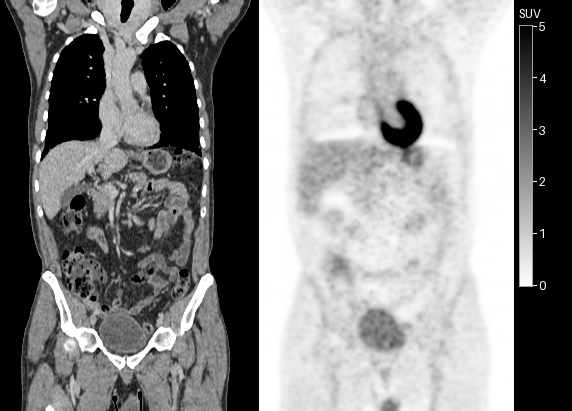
[18F]FDG PET/CT, coronal slice; left: CT; right: PET, darker meaning more uptake.
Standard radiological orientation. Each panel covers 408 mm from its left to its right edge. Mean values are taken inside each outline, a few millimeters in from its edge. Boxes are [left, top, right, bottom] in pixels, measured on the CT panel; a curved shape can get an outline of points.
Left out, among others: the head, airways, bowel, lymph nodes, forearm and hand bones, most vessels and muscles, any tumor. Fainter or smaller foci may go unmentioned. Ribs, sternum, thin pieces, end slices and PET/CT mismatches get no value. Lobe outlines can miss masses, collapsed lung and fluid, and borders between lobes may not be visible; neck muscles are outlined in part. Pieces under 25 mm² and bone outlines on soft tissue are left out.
The plane lies in the middle of the trunk.
| Structure | Location | Uptake |
|---|---|---|
| bladder | [99, 312, 146, 352] | SUV up to 3.5 here |
| gallbladder | [61, 184, 85, 207] | mean SUV 0.5 |
| liver | [39, 141, 127, 219] | mean SUV 1.7 |
| lower lobe of the left lung | outline 194,98 195,98 194,99 194,102 195,103 196,101 196,104 197,105 197,115 198,116 198,136 197,137 197,140 198,141 198,149 200,150 200,153 199,151 198,153 197,153 196,151 193,151 192,149 188,149 187,146 188,146 188,147 190,148 191,147 191,145 192,143 192,144 195,146 196,146 198,144 198,143 197,141 196,140 194,140 193,138 188,138 187,136 184,136 182,132 179,132 178,134 175,134 174,136 172,137 170,141 170,144 171,145 176,145 171,145 170,144 168,145 155,145 154,147 150,147 150,146 152,146 153,145 156,145 158,141 160,140 162,136 162,133 163,135 164,134 164,131 165,131 166,129 168,129 171,127 172,125 172,120 173,119 173,116 174,114 176,114 177,113 177,111 179,111 180,109 182,109 183,111 183,113 184,114 186,110 186,107 187,106 187,103 188,101 189,101 190,99 193,99 | mean SUV 0.4 |
| lower lobe of the right lung | outline 75,118 80,118 80,119 77,119 76,120 76,121 78,122 78,125 77,125 76,127 78,128 80,131 82,131 83,130 83,128 81,125 81,122 82,122 83,120 85,120 85,121 86,122 88,122 89,124 100,124 100,130 98,134 97,134 96,136 93,136 92,138 84,138 83,140 80,140 80,139 81,139 82,137 81,136 79,136 78,134 77,136 73,136 72,134 67,134 66,136 64,136 63,137 63,140 62,140 61,142 57,142 56,144 54,144 52,145 51,147 49,147 47,151 45,152 44,155 43,155 42,157 40,157 40,156 42,155 42,150 45,144 45,137 49,137 51,134 49,130 47,131 46,134 48,130 48,128 49,128 50,126 52,126 52,127 54,129 55,129 55,132 56,133 58,133 58,136 59,137 61,137 62,136 61,134 61,131 62,129 65,129 66,132 67,133 68,132 68,129 66,125 66,122 66,125 68,128 68,130 70,131 71,129 72,129 74,133 75,132 75,129 76,128 76,126 77,125 77,124 75,123 74,124 74,127 73,127 73,124 75,123 and [69, 124, 71, 127] | - |
| middle lobe of the right lung | [48, 81, 104, 127] | mean SUV 0.5 |
| upper lobe of the left lung | [141, 41, 195, 132] | mean SUV 0.6 |
| upper lobe of the right lung | [52, 34, 104, 83] | mean SUV 0.6 |
| pancreas | [92, 184, 112, 217] and [128, 173, 146, 187] and [108, 182, 111, 185] | mean SUV 1.2 |
| stomach with its contents | [136, 148, 171, 174] | mean SUV 2.1 |
| left lobe of the thyroid | [127, 0, 145, 25] | mean SUV 1.0 |
| right lobe of the thyroid | [114, 0, 126, 29] | mean SUV 1.2 |
| heart muscle | outline 142,111 149,111 156,116 161,126 159,140 151,145 131,144 124,136 125,131 129,137 140,139 141,141 153,136 155,129 152,120 | above the display maximum of SUV 5 |
| left atrium | [124, 114, 135, 128] | - |
| right atrium | [98, 92, 121, 134] | mean SUV 1.2 |
| left ventricle | [126, 111, 154, 140] | above the display maximum of SUV 5 |
| aorta | [112, 49, 135, 110] | mean SUV 1.2 |
| left external iliac artery | [158, 312, 163, 316] | - |
| left external iliac or femoral vein | [157, 317, 162, 326] | - |
| right external iliac or femoral vein | [89, 315, 95, 326] | - |
| IVC | [99, 128, 116, 147] | mean SUV 0.8 |
| portal or splenic vein | [105, 184, 116, 196] and [87, 167, 93, 174] and [133, 186, 138, 192] | mean SUV 1.1 |
| pulmonary artery | [130, 71, 146, 93] | mean SUV 1.4 |
| left gluteus medius | [209, 306, 217, 326] | - |
| right gluteus medius | [28, 297, 45, 346] | mean SUV 0.6 |
| left gluteus minimus | [198, 291, 210, 333] | mean SUV 0.5 |
| right gluteus minimus | [42, 285, 55, 344] | mean SUV 0.6 |
| left iliopsoas muscle | outline 195,287 178,324 175,327 168,326 164,322 166,310 179,298 186,297 and [178, 347, 192, 367] | mean SUV 0.7 |
| right iliopsoas muscle | [62, 289, 88, 326] and [57, 357, 71, 374] | mean SUV 0.8 |
| left pelvic bone | outline 159,327 168,327 173,332 174,339 170,348 157,350 154,346 150,346 131,369 126,363 127,357 142,351 | mean SUV 0.9 |
| left iliac bone | outline 204,274 210,274 212,282 206,287 203,296 200,298 200,303 193,313 190,326 187,329 182,329 183,313 194,296 | mean SUV 1.0 |
| right pelvic bone | outline 46,270 49,270 55,276 55,281 60,287 67,306 72,326 75,328 92,328 108,353 123,358 124,363 121,369 109,359 101,348 95,348 91,352 90,350 82,350 75,336 63,331 61,327 61,312 54,297 54,291 51,285 42,277 43,272 | mean SUV 1.1 |
| left clavicle | [136, 17, 157, 42] | mean SUV 0.8 |
| right clavicle | [92, 11, 103, 23] | - |
| right femur | [64, 338, 75, 352] and [45, 405, 53, 410] | - |
| left humerus | [211, 0, 218, 3] | - |
| right humerus | [32, 0, 55, 16] | mean SUV 0.6 |
| right ribs | [84, 26, 96, 33] and [66, 38, 72, 44] and [54, 54, 57, 61] and [49, 73, 52, 80] and [45, 92, 48, 98] and [43, 113, 46, 121] and [42, 129, 44, 140] and [36, 150, 39, 160] and [35, 180, 38, 190] and [38, 206, 41, 215] | - |
| left ribs | [155, 34, 168, 42] and [178, 45, 182, 53] and [189, 62, 192, 70] and [194, 81, 197, 89] and [197, 99, 200, 106] and [199, 118, 203, 127] and [201, 137, 203, 145] and [204, 158, 207, 168] and [202, 186, 205, 194] and [201, 206, 204, 215] | - |